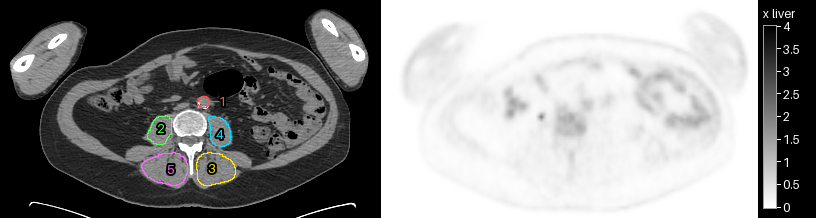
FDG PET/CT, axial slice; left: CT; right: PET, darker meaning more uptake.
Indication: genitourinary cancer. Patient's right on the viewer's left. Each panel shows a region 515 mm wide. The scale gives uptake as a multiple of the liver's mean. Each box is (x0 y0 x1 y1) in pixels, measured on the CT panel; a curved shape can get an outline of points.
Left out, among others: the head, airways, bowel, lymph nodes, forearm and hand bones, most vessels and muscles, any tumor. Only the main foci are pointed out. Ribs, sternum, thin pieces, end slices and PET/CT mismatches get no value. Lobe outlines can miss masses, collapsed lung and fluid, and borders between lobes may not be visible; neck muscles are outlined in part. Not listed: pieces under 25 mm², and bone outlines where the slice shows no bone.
The slice passes through the abdomen.
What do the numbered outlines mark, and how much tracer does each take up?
1: aorta, mean uptake 0.7 times the liver's
2: right psoas, mean uptake 0.3 times the liver's
3: left deep back muscles, mean uptake 0.2 times the liver's
4: left psoas, mean uptake 0.2 times the liver's
5: right deep back muscles, mean uptake 0.2 times the liver's
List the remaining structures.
Inferior vena cava: (178 103 187 107)
Vertebra: (173 110 206 136) and outline 179,144 188,147 201,144 201,149 196,150 192,156 191,173 187,153 180,149; mean uptake 1.0 times the liver's